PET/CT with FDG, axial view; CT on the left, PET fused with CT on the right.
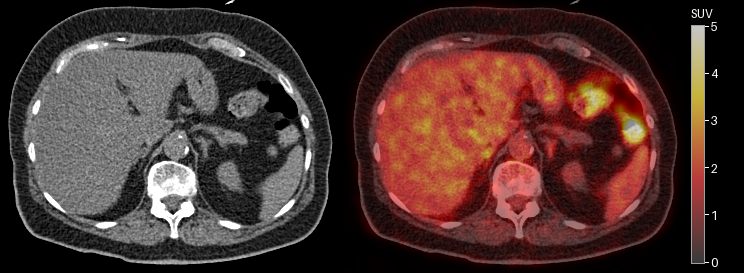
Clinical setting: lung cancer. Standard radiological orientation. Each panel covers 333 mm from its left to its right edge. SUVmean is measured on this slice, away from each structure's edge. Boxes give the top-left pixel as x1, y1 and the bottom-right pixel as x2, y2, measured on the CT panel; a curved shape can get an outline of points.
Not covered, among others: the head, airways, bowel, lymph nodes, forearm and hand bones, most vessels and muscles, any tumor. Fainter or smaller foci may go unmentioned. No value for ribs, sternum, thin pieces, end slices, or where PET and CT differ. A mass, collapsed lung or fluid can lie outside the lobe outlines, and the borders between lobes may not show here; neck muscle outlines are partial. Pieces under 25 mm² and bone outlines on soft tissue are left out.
The slice passes through the abdomen.
Structures:
- Left adrenal gland: x1=197 y1=136 x2=211 y2=156
- Right adrenal gland: x1=132 y1=145 x2=150 y2=166
- Left kidney: x1=217 y1=161 x2=242 y2=190
- Liver: x1=34 y1=50 x2=202 y2=213; SUVmean 2.1
- Pancreas: x1=208 y1=127 x2=247 y2=144
- Spleen: x1=260 y1=145 x2=302 y2=218; SUVmean 1.9
- Stomach: x1=184 y1=67 x2=217 y2=113; SUVmean 2.1
- Aorta: x1=163 y1=133 x2=188 y2=160; SUVmean 1.6
- Inferior vena cava: x1=143 y1=133 x2=160 y2=144
- Portal and splenic vein: x1=211 y1=131 x2=225 y2=143
- Left deep back muscles: x1=180 y1=216 x2=231 y2=244; SUVmean 0.8
- Right deep back muscles: x1=114 y1=216 x2=167 y2=243; SUVmean 0.9
- Vertebrae (parts of two levels): x1=148 y1=162 x2=196 y2=210 and x1=181 y1=199 x2=193 y2=210 and outline 161,210 171,214 180,210 193,212 187,217 179,219 176,224 177,237 171,237 171,224 165,218 157,217 152,212; SUVmean 1.7
- Right ribs: x1=34 y1=101 x2=39 y2=112 and x1=29 y1=142 x2=34 y2=160 and x1=44 y1=193 x2=63 y2=210 and x1=95 y1=222 x2=114 y2=227
- Left ribs: x1=278 y1=74 x2=291 y2=90 and x1=301 y1=114 x2=308 y2=127 and x1=306 y1=150 x2=310 y2=169 and x1=275 y1=199 x2=294 y2=215 and x1=220 y1=221 x2=240 y2=227
There is also increased uptake at x1=279 y1=118 x2=297 y2=139 and x1=239 y1=88 x2=252 y2=106 (highest among them: peak above SUV 5, the top of the scale), outside the named organs.